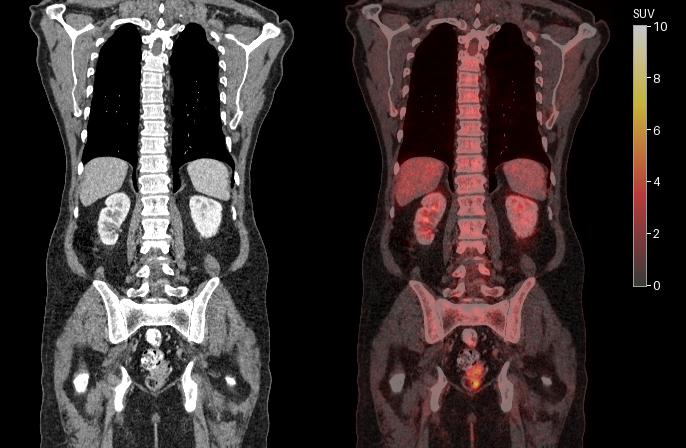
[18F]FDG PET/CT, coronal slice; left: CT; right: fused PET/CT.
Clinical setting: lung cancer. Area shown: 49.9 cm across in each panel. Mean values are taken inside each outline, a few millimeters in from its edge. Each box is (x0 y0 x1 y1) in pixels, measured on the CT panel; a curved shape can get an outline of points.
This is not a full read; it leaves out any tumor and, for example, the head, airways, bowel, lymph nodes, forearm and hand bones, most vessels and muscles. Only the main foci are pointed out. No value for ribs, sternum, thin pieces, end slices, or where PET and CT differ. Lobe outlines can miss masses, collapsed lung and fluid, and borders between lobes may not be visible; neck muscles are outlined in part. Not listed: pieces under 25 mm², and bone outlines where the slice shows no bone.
The plane lies in the back part of the trunk.
| Structure | Location | Uptake |
|---|---|---|
| left kidney | (190 195 221 237) | SUVmean 2.6, similar to the liver |
| right kidney | (97 192 129 244) | SUVmean 2.5, similar to the liver |
| liver | (80 156 128 206) | SUVmean 2.3 |
| left lower lobe | (169 59 234 191) | SUVmean 0.5, well below the liver |
| right lower lobe | (82 72 139 167) and (133 175 135 188) | SUVmean 0.5, well below the liver |
| left upper lobe | (171 23 217 77) | SUVmean 0.3, well below the liver |
| right upper lobe | (94 23 140 88) | SUVmean 0.3, well below the liver |
| spleen | (186 158 229 199) | SUVmean 1.9, below the liver |
| left deep back muscles | (164 0 184 25) | SUVmean 0.8 |
| right deep back muscles | (140 0 157 25) | SUVmean 0.8 |
| left gluteus maximus | (239 335 257 383) and (214 421 238 447) and (240 400 249 413) | SUVmean 0.5 |
| right gluteus maximus | (63 397 95 447) and (57 330 71 378) | SUVmean 0.5 |
| left gluteus medius | (207 285 248 355) | SUVmean 0.6 |
| right gluteus medius | (68 286 105 344) | SUVmean 0.5 |
| left psoas | (171 203 184 267) | SUVmean 0.8 |
| right psoas | (127 200 139 261) | SUVmean 0.6 |
| left ilium | (188 277 218 342) | SUVmean 1.9 |
| left hip bone | (182 359 196 411) | SUVmean 0.9 |
| right ilium | (93 280 126 342) | SUVmean 1.8 |
| right hip bone | (115 365 129 411) | - |
| sacrum | (119 298 192 336) | SUVmean 1.8 |
| left femur | (226 377 234 384) | - |
| right femur | (74 373 87 392) | - |
| left scapula | outline 265,23 271,23 276,26 278,32 274,37 266,38 248,54 245,76 238,91 237,102 241,114 234,128 231,128 229,123 236,112 236,94 246,67 246,53 243,47 232,38 226,37 226,35 232,34 239,42 248,44 260,35 | SUVmean 0.9 |
| right scapula | outline 52,4 62,4 64,6 61,17 65,23 74,29 81,29 87,24 93,27 80,32 73,42 72,58 75,76 73,97 80,111 78,116 74,114 72,95 74,86 71,58 72,42 63,24 59,20 51,18 46,12 46,9 | SUVmean 0.6 |
| vertebrae (parts of 17 levels) | (159 3 163 12) and (157 18 163 27) and (143 18 150 30) and (149 24 178 39) and (149 38 153 47) and (162 39 166 49) and (159 51 162 55) and (143 56 163 70) and (141 72 161 86) and (141 88 162 102) and (141 104 164 118) and (141 121 166 135) and (141 138 164 152) and (140 155 166 171) and (139 174 168 192) and (141 196 168 214) and (141 219 170 238) and (141 241 168 252) and (157 256 164 259) and (162 263 172 274) and (136 265 148 276) and (127 283 147 296) and (165 285 186 296) and (151 298 163 299) | SUVmean 2.4 |
| right ribs | (110 18 141 28) and (141 35 146 43) and (96 38 102 45) and (142 49 145 58) and (91 53 96 58) and (87 68 93 77) and (86 85 91 96) and (84 106 89 119) and (82 130 85 141) and (77 162 81 173) and (74 207 76 216) | - |
| left ribs | (178 24 183 30) and (211 31 218 40) and (166 39 171 48) and (218 46 223 53) and (164 55 167 63) and (219 61 225 70) and (220 76 226 86) and (220 91 225 103) and (221 111 225 124) and (226 136 229 150) and (235 172 238 184) and (232 207 235 218) | - |
Increased uptake in or close to the right kidney lies at (107 217 111 220); peak SUV 4.2 in this picture.
There is also increased uptake at (153 366 164 388) (peak SUV 6.5 in this picture), outside the named organs.